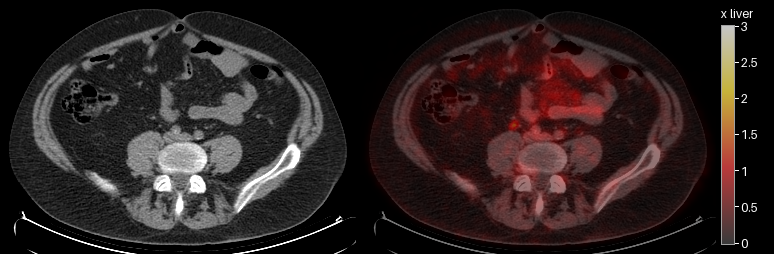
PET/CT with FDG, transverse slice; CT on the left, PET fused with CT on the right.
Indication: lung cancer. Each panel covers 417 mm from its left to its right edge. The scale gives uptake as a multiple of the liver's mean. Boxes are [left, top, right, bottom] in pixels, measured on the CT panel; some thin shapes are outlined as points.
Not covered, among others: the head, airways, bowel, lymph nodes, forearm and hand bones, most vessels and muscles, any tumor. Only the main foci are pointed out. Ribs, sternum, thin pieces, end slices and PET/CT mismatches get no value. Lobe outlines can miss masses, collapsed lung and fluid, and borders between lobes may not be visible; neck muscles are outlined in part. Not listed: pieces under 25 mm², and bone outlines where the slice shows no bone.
Level of the iliac crests.
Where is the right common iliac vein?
At [163, 132, 174, 142].
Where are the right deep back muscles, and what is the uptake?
At [124, 191, 173, 227]; mean uptake 0.3 times the liver's.
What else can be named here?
Right common iliac artery: [171, 125, 180, 134]
Vertebrae (parts of two levels): [153, 175, 169, 189] and [190, 175, 205, 191] and [159, 182, 170, 190] and [190, 183, 200, 192] and [176, 202, 182, 212]
Left deep back muscles: [186, 197, 230, 227]; mean uptake 0.2 times the liver's
Left common iliac vein: [176, 133, 190, 140]
Left gluteus medius: outline 288,171 290,176 284,184 264,197 256,197 258,191 265,184
Left common iliac artery: [193, 130, 203, 139]
Right psoas: [129, 133, 160, 175]; mean uptake 0.3 times the liver's
Left ilium: outline 290,145 295,145 299,151 295,165 262,184 238,211 236,203 243,189 274,168; mean uptake 0.3 times the liver's
Left psoas: [210, 137, 239, 171]; mean uptake 0.4 times the liver's